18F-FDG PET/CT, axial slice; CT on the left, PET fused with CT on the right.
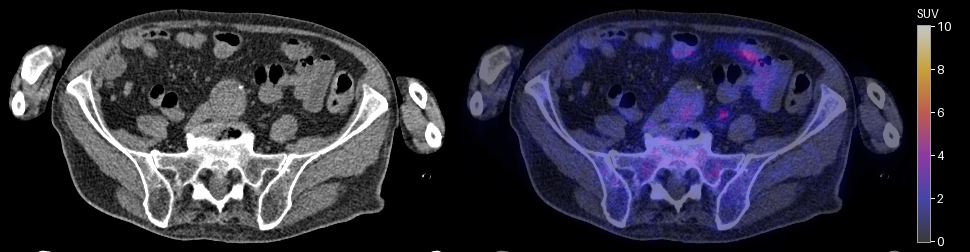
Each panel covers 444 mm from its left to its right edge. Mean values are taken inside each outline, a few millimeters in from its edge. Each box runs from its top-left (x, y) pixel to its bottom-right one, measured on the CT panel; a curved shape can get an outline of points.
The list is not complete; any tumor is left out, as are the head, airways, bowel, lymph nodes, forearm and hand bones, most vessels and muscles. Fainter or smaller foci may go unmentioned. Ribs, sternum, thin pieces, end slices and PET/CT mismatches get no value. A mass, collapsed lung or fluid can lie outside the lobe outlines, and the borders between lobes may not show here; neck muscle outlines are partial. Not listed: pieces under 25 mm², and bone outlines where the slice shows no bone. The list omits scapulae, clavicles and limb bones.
Pelvis.
Aorta at (215, 83) to (240, 102). The left iliac artery is at (229, 97) to (245, 116). The left iliac vein is at (207, 112) to (237, 122). The right iliac vein is at (186, 107) to (208, 128). Left paraspinal muscles (226, 203) to (253, 226): mean SUV 0.7. Right paraspinal muscles, (175, 201) to (211, 225), mean SUV 0.8. The left gluteus maximus is at (290, 183) to (340, 219), mean SUV 0.6. The right gluteus maximus is at (113, 187) to (142, 214), mean SUV 0.6. Left gluteus medius, outline (377, 120) (383, 121) (385, 131) (371, 162) (359, 171) (329, 177) (298, 191) (301, 177) (315, 161) (350, 143), mean SUV 1.0. The right gluteus medius is at outline (69, 109) (136, 170) (142, 184) (140, 191) (133, 193) (95, 163) (67, 123), mean SUV 0.9. The left iliacus muscle is at outline (352, 115) (348, 128) (333, 142) (305, 151) (292, 149) (292, 144) (301, 138) (334, 132), mean SUV 0.9. Left psoas muscle, (270, 115) to (296, 140), mean SUV 1.1. The right iliopsoas muscle is at (112, 115) to (166, 149), mean SUV 1.1. Left pelvic bone, outline (366, 87) (385, 98) (385, 111) (353, 136) (310, 160) (294, 183) (289, 197) (291, 205) (282, 219) (273, 228) (261, 229) (257, 220) (258, 200) (267, 184) (283, 168) (290, 153) (303, 155) (336, 141) (357, 117), mean SUV 1.7. Right pelvic bone outline (80, 75) (89, 75) (94, 105) (103, 126) (112, 136) (129, 149) (151, 152) (152, 163) (173, 192) (173, 205) (166, 226) (155, 225) (147, 216) (143, 203) (146, 190) (135, 163) (93, 126) (80, 101) (67, 91) (67, 84): mean SUV 1.6. Sacrum outline (243, 133) (251, 141) (255, 153) (283, 153) (286, 157) (279, 169) (270, 168) (263, 172) (257, 189) (243, 182) (239, 168) (234, 166) (224, 172) (203, 166) (193, 183) (202, 184) (215, 200) (222, 200) (237, 184) (242, 186) (242, 197) (229, 197) (220, 213) (209, 200) (192, 197) (193, 183) (177, 185) (177, 172) (160, 168) (153, 160) (155, 150) (161, 153) (186, 152) (190, 135) (219, 141) (239, 138): mean SUV 2.3.